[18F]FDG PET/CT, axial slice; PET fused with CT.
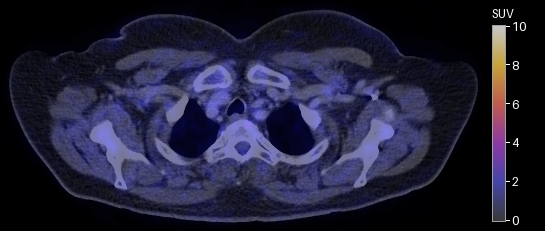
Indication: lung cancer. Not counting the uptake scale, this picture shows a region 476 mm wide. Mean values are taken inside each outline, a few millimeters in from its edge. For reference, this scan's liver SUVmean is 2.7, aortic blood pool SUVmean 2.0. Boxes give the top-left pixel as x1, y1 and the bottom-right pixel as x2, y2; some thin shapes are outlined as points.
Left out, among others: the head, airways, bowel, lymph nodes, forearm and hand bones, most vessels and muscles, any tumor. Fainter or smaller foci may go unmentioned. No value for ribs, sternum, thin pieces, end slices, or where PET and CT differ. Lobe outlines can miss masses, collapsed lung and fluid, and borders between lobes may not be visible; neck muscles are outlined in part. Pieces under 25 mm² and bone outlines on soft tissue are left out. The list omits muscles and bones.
The slice passes through the thoracic inlet.
Outlined structures:
Upper lobe of the left lung: x1=268 y1=104 x2=310 y2=154; mean SUV 0.6, well below the liver
Upper lobe of the right lung: x1=171 y1=101 x2=216 y2=156; mean SUV 0.7, well below the liver